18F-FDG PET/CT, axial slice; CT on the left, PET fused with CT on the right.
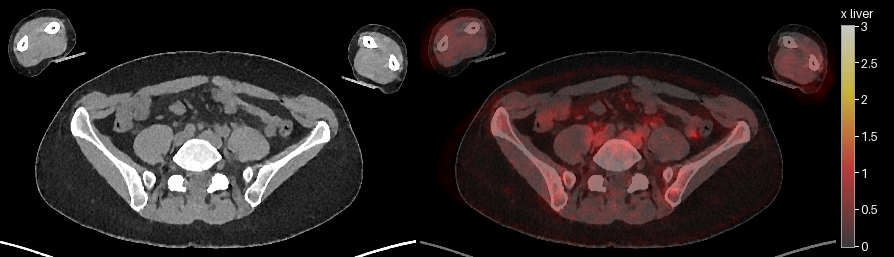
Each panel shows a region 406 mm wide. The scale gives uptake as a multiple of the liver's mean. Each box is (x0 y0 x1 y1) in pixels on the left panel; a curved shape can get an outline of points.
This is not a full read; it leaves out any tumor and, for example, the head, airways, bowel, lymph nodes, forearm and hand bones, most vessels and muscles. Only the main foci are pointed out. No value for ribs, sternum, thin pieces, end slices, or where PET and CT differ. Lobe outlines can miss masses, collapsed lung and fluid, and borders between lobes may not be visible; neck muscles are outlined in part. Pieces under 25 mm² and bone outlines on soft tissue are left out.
Pelvic level.
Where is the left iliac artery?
At (217 126 230 137).
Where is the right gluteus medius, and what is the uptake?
Outline 79,139 99,150 118,170 127,187 127,197 122,197 92,165 80,149; about 0.3 x liver.
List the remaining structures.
Right paraspinal muscles: (148 189 193 222); about 0.3 x liver
Left iliac bone: outline 322,119 330,129 330,138 305,149 277,169 268,179 258,205 249,205 245,193 256,180 259,170 301,146; about 0.6 x liver
Vertebra: (174 139 221 171) and (208 178 224 191) and (171 181 184 191); about 0.5 x liver
Left gluteus medius: outline 314,146 321,146 316,157 275,191 266,194 274,175 300,153; about 0.2 x liver
Right iliac vein: (172 132 187 145)
Right iliac bone: outline 79,106 84,107 91,129 105,148 138,173 147,195 147,202 139,211 132,208 125,178 114,162 87,138 72,134 71,119; about 0.6 x liver
Left paraspinal muscles: (203 192 245 222); about 0.3 x liver
Right iliac artery: (185 124 195 134)
Right iliacus muscle: outline 100,135 110,139 115,146 130,156 135,165 131,165 112,154 106,148
Right psoas muscle: (134 126 171 161); about 0.3 x liver
Left psoas muscle: (226 127 267 158); about 0.3 x liver
Sacrum: (143 170 156 186) and (242 167 251 181) and (169 175 181 183) and (219 175 225 180)
Left iliac vein: (202 130 222 148)
Left iliacus muscle: (263 144 295 163)